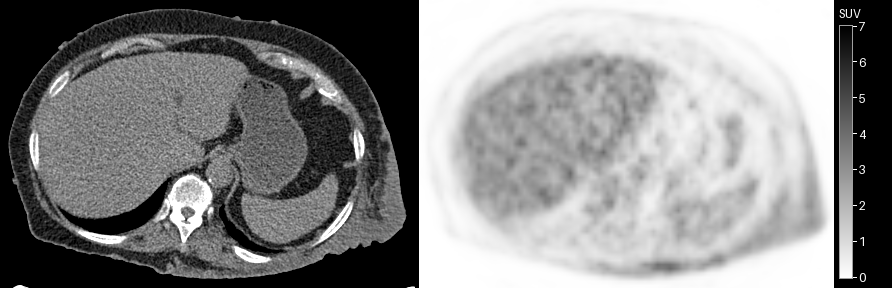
[18F]FDG PET/CT, axial slice; CT on the left, PET in inverted gray scale on the right.
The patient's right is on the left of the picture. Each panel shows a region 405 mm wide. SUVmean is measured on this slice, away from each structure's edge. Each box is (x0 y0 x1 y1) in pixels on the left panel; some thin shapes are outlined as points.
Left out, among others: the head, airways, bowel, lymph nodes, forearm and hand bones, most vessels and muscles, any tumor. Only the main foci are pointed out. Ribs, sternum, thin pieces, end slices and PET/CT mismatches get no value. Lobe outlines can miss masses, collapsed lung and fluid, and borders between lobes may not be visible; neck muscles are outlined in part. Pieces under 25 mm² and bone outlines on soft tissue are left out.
Level of the lung bases and upper abdomen.
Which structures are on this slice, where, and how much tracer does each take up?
Anatomy and uptake:
- Liver: (40 52 249 217); SUVmean about 2.7
- Left lower lobe: outline 220,209 224,212 225,218 242,235 265,251 261,249 254,251 239,243 226,229 220,217
- Right lower lobe: outline 163,184 164,192 155,211 135,228 96,232 89,231 76,220 96,221 127,215 144,204; SUVmean about 0.9
- Spleen: (240 173 338 243); SUVmean about 2.0
- Stomach: (230 75 307 194); SUVmean about 0.9
- Aorta: (205 158 233 186); SUVmean about 2.1
- Inferior vena cava: (170 156 184 166)
- Left deep back muscles: (190 230 233 263); SUVmean about 1.2
- Right deep back muscles: (134 226 178 249); SUVmean about 1.1
- Vertebrae (parts of two levels): (168 176 210 221) and (173 219 199 241); SUVmean about 2.1
- Right ribs: (51 74 68 92) and (29 132 38 164) and (156 200 169 219) and (77 230 124 243)
- Left ribs: (354 129 362 157) and outline 351,201 352,208 341,225 332,234 319,241 339,217 348,202 and (234 247 270 261)